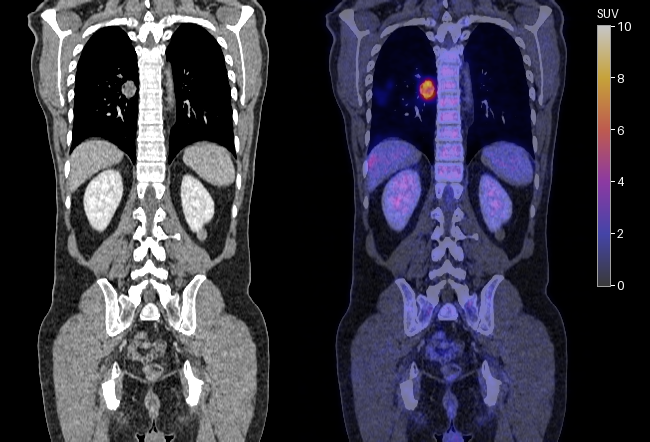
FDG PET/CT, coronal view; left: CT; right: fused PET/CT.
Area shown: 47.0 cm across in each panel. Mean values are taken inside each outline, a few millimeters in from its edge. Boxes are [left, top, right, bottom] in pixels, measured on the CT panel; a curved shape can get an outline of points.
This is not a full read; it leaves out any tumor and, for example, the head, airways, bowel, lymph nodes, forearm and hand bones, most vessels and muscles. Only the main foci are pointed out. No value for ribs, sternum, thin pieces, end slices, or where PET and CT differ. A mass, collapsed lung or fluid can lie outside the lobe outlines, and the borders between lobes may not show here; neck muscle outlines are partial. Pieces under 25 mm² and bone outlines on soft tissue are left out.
The plane lies in the back part of the trunk.
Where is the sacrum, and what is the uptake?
At [118, 294, 139, 330] and [160, 292, 181, 329] and [140, 303, 159, 319]; SUVmean 1.9.
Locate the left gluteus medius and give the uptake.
At [196, 281, 223, 336]; SUVmean 0.6.
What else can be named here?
Aorta: [165, 64, 174, 108]
Left ribs: outline 173,15 190,17 191,19 202,19 203,21 209,22 214,28 214,31 210,27 202,25 197,21 172,21 171,23 171,17 and [162, 32, 170, 40] and [218, 37, 225, 48] and [160, 45, 164, 53] and [226, 56, 231, 66] and [228, 71, 234, 81] and [231, 88, 236, 100] and [233, 110, 236, 124] and [235, 137, 237, 151] and [237, 176, 239, 188] and [233, 206, 236, 216]
Right upper lobe: [76, 26, 135, 74]; SUVmean 0.4
Right hip bone: [102, 363, 118, 409]; SUVmean 1.1
Liver: [68, 140, 123, 190]; SUVmean 1.9
Left hip bone: [184, 360, 202, 405]; SUVmean 1.1
Left psoas: [167, 197, 174, 216]
Right kidney: [83, 170, 122, 231]; SUVmean 2.5
Right gluteus maximus: [53, 315, 99, 441]; SUVmean 0.7
Left upper lobe: [169, 22, 223, 66]; SUVmean 0.4
Left gluteus maximus: [204, 317, 253, 441]; SUVmean 0.6
Left kidney: [180, 176, 213, 231]; SUVmean 2.2
Right scapula: outline 46,9 53,9 55,21 62,32 65,30 66,32 67,30 71,32 61,39 60,45 59,83 63,99 62,104 57,80 59,37 50,24 42,18 42,13; SUVmean 0.7
Spleen: [182, 142, 234, 184]; SUVmean 1.8
Vertebrae (parts of 17 levels): [145, 0, 148, 6] and [144, 11, 152, 20] and [139, 17, 169, 33] and [128, 19, 137, 27] and [153, 32, 162, 42] and [138, 34, 145, 42] and [139, 49, 160, 63] and [140, 66, 160, 78] and [139, 79, 160, 93] and [139, 94, 160, 108] and [138, 110, 162, 123] and [137, 125, 163, 141] and [137, 144, 164, 160] and [137, 163, 164, 181] and [137, 184, 148, 198] and [152, 184, 163, 198] and [132, 208, 143, 222] and [155, 208, 164, 220] and [142, 225, 143, 233] and [153, 225, 155, 235] and outline 138,227 140,227 140,239 142,242 146,238 151,238 155,242 158,237 158,227 167,236 164,239 157,240 157,246 159,247 157,257 153,254 150,246 146,247 143,256 140,257 141,242 133,237 and [172, 234, 178, 239] and [133, 247, 138, 259] and [161, 247, 164, 259] and [135, 260, 163, 278] and [163, 270, 167, 278] and [130, 272, 134, 278] and [150, 279, 165, 293] and [132, 281, 146, 293]; SUVmean 2.5
Right ilium: [97, 279, 120, 336]; SUVmean 1.6
Left lower lobe: [167, 47, 235, 162]; SUVmean 0.5
Right ribs: [109, 19, 127, 23] and [83, 26, 96, 36] and [128, 32, 135, 40] and [73, 45, 80, 55] and [135, 45, 140, 57] and [69, 62, 75, 72] and [67, 75, 73, 85] and [68, 90, 73, 102] and [68, 109, 72, 123] and [67, 131, 70, 145] and [65, 163, 68, 177] and [65, 197, 68, 207]
Right deep back muscles: [112, 242, 135, 286] and [125, 0, 144, 21]; SUVmean 0.8
Right lower lobe: [72, 62, 137, 162]; SUVmean 0.5
Left deep back muscles: [152, 0, 172, 20] and [165, 243, 183, 272]; SUVmean 0.8
Left scapula: outline 243,6 249,6 252,10 238,32 244,77 243,102 241,104 243,71 240,49 237,37 233,31 226,27 226,24 237,23; SUVmean 0.7
Right gluteus medius: [81, 283, 104, 336]; SUVmean 0.6
Left ilium: [179, 275, 204, 334]; SUVmean 1.6
Right psoas: [127, 193, 133, 211]
There is a focus of increased uptake in the right lung field, in or next to the right lower lobe (peak SUV 8.1 in this picture), at [120, 77, 139, 100].